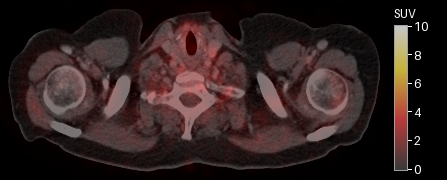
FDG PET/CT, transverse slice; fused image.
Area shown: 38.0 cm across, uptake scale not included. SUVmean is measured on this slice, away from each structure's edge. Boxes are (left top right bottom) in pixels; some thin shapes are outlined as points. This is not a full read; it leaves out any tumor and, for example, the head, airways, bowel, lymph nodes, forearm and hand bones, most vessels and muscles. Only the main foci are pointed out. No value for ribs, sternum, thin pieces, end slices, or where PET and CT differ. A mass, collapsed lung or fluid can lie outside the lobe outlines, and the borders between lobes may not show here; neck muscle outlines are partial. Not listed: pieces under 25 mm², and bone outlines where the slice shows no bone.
Lower neck and top of the chest.
Outlined structures:
- Left thyroid lobe: (207 43 215 57)
- Right thyroid lobe: (169 45 180 61)
- Left deep back muscles: (197 109 223 133); SUVmean 0.8
- Right deep back muscles: (155 108 182 131); SUVmean 0.8
- Left clavicle: (259 75 288 118); SUVmean 0.9
- Right clavicle: (102 78 128 117); SUVmean 0.7
- Left humerus: (306 69 348 116); SUVmean 0.7
- Right humerus: (43 66 85 114); SUVmean 0.5
- Left scapula: (308 125 337 140)
- Right scapula: (50 120 80 136)
- Vertebrae (parts of two levels): (177 71 203 82) and outline 175,85 180,88 202,85 219,100 194,118 189,139 183,137 186,130 183,113 165,102 149,102 152,92 168,94; SUVmean 1.4
- Right rib: (141 92 151 97)
- Left rib: (225 88 243 96)